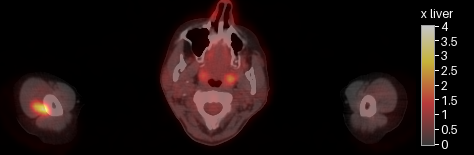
FDG PET/CT, axial view; PET fused with CT.
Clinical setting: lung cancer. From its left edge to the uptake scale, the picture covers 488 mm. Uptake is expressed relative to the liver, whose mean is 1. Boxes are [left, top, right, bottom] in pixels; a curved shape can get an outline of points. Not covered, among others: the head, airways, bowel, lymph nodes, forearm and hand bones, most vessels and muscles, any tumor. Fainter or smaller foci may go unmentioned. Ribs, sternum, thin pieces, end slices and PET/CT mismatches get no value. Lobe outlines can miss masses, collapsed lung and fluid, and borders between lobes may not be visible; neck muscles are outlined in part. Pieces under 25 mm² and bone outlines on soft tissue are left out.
Level of the upper cervical spine.
Left humerus [360, 95, 375, 115]: mean uptake 0.4 times the liver's. Right humerus: [43, 93, 61, 115]. Cervical vertebrae (parts of two levels) at [194, 91, 203, 103] and [197, 92, 229, 129].
Focal uptake in the right arm or shoulder, at [31, 101, 48, 115]: peak uptake 3.3 times the liver's mean. A focus of increased uptake lies at the level of the upper neck, left of the midline, in front of the spine, at [225, 74, 235, 83]; peak uptake 2.1 times the liver's mean. A focus of increased uptake lies at the level of the upper neck, near the midline, in front of the spine, at [201, 72, 206, 78]; peak uptake 1.6 times the liver's mean.